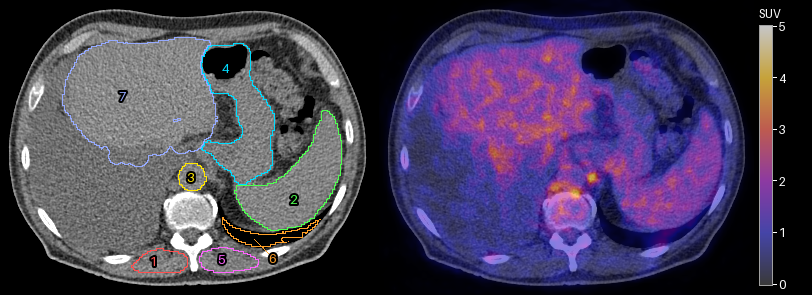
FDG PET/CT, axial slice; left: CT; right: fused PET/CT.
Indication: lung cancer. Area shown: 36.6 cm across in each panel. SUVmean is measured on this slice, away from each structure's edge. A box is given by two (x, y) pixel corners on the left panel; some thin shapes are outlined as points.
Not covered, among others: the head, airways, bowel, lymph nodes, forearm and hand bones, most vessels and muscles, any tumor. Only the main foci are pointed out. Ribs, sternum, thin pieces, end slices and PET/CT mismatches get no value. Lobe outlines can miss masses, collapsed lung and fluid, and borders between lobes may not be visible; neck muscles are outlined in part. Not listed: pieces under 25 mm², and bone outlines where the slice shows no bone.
Level of the lung bases and upper abdomen.
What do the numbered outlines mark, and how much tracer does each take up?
1: right paraspinal muscles, mean SUV 0.7
2: spleen, mean SUV 1.8
3: aorta, mean SUV 1.9
4: stomach with its contents, mean SUV 1.0
5: left paraspinal muscles, mean SUV 0.7
6: lower lobe of the left lung
7: liver, mean SUV 2.0
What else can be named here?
Vertebrae (parts of two levels): outline (181, 193) (201, 196) (186, 201) (184, 199) (168, 218) (165, 200) (172, 199) (176, 194) and (213, 200)-(217, 212) and (171, 233)-(183, 242) and (199, 234)-(210, 241) and outline (210, 240) (210, 244) (202, 247) (195, 256) (197, 263) (195, 270) (191, 270) (191, 260) (187, 251) (178, 249) (171, 244) (183, 243) (188, 247) (193, 247) (199, 242) (206, 243)
Right ribs: (28, 86)-(43, 109) and (22, 145)-(27, 167) and (37, 208)-(60, 235) and (104, 256)-(127, 262)
Left ribs: (345, 119)-(352, 141) and (330, 185)-(344, 213) and (262, 247)-(289, 256)